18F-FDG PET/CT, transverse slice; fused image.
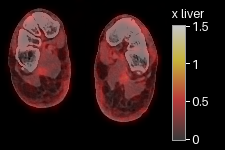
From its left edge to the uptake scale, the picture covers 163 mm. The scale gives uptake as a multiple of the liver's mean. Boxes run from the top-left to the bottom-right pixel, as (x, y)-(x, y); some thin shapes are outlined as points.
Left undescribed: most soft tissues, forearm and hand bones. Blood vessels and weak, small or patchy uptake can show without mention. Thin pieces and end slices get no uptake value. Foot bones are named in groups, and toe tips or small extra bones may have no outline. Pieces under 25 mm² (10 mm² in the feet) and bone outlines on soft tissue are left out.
Ankle or foot level.
Outlined structures:
- Left tarsal bones: (106, 17)-(148, 74); mean uptake 0.1 times the liver's
- Right tarsal bones: (16, 11)-(58, 70); mean uptake 0.1 times the liver's